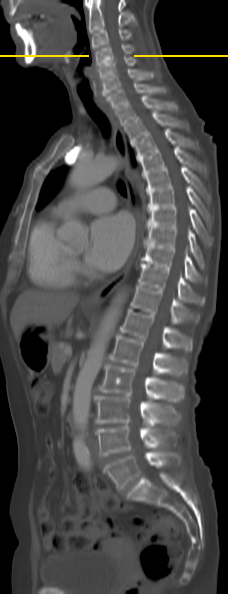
Sagittal CT along the spine; the yellow line, broken over the vertebra, marks the level of the next picture.
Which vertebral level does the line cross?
The line crosses the C4 vertebral body.
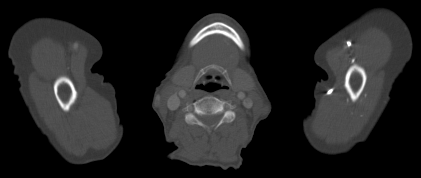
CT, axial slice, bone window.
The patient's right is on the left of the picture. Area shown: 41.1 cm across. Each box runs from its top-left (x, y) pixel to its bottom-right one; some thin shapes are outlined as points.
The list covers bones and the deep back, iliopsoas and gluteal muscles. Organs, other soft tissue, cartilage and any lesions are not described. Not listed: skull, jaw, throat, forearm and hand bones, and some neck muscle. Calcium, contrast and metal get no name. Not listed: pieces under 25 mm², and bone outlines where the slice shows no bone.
Anatomy:
C4 vertebra: (194, 96) to (234, 114) and (217, 110) to (234, 126) and (186, 116) to (199, 124)
Left humerus: (343, 59) to (366, 102)
Right humerus: (53, 74) to (76, 112)